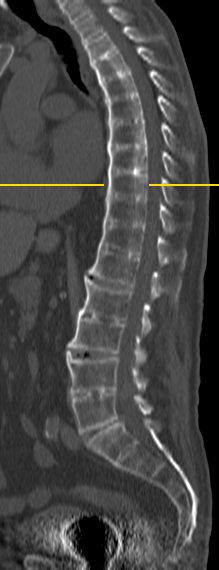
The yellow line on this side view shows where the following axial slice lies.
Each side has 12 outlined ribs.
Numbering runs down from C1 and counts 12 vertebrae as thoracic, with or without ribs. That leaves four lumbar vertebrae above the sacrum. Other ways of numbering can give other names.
The line runs through the body of T9.
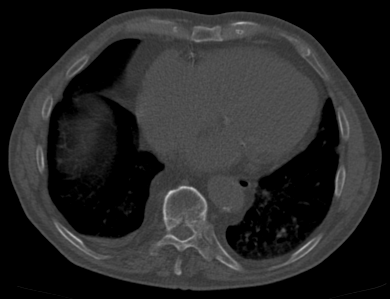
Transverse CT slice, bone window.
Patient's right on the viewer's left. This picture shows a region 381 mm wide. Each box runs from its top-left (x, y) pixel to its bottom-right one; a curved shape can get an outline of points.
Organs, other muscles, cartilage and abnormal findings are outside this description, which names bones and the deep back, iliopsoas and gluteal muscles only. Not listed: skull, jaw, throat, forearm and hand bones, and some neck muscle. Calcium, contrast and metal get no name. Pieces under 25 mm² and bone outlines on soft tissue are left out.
| Structure | Location |
|---|---|
| part of T8 | (175, 258) to (180, 274) |
| T9 vertebra | (149, 184) to (211, 259) |
| left 5th rib | (305, 52) to (328, 78) |
| left 6th rib | (338, 109) to (348, 140) |
| left 7th rib | (335, 167) to (345, 197) |
| left 8th rib | (274, 236) to (320, 268) |
| left 9th rib | outline (207, 230) (214, 235) (219, 245) (239, 268) (226, 265) (214, 255) (216, 244) (214, 242) (211, 244) (206, 238) |
| right 6th rib | (66, 56) to (86, 77) |
| right 7th rib | (43, 96) to (52, 118) |
| right 8th rib | (37, 146) to (43, 172) |
| right 9th rib | outline (55, 223) (59, 223) (64, 229) (76, 236) (87, 249) (98, 255) (109, 257) (97, 259) (87, 254) (66, 239) |
| sternum | (190, 26) to (225, 41) |
| left deep back muscles | (184, 253) to (229, 279) |
| right deep back muscles | (126, 250) to (173, 272) |